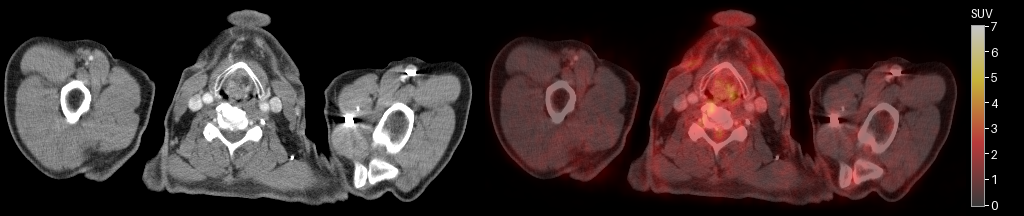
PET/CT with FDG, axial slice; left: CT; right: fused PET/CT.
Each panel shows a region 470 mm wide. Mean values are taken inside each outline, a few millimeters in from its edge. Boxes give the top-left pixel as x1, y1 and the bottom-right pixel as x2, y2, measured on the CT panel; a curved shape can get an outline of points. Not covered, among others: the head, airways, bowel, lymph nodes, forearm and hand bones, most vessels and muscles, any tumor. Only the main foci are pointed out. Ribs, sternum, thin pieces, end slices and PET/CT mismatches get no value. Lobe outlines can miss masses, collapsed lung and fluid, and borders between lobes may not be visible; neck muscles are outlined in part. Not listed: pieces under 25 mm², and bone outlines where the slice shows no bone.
The slice passes through the middle of the neck.
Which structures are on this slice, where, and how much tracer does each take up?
Outlined structures:
Left deep back muscles (part): x1=240 y1=153 x2=253 y2=166
Left clavicle: x1=354 y1=165 x2=367 y2=186
Left humerus: x1=371 y1=102 x2=413 y2=154; SUVmean about 0.9
Right humerus: x1=61 y1=80 x2=90 y2=123; SUVmean about 0.7
Left scapula: x1=368 y1=158 x2=397 y2=182; SUVmean about 1.2
Cervical vertebrae (parts of two levels): x1=221 y1=104 x2=245 y2=120 and x1=217 y1=104 x2=222 y2=111 and x1=218 y1=115 x2=227 y2=126 and x1=240 y1=119 x2=247 y2=127 and outline 208,124 217,128 220,135 231,144 240,141 254,127 260,128 260,137 257,140 250,138 244,140 231,154 228,145 217,135 210,140 204,137 204,128; SUVmean about 2.0